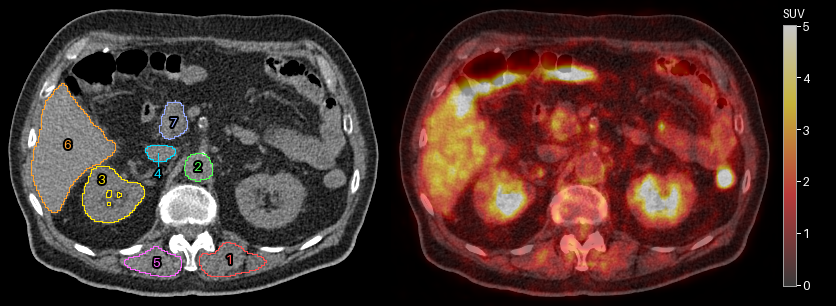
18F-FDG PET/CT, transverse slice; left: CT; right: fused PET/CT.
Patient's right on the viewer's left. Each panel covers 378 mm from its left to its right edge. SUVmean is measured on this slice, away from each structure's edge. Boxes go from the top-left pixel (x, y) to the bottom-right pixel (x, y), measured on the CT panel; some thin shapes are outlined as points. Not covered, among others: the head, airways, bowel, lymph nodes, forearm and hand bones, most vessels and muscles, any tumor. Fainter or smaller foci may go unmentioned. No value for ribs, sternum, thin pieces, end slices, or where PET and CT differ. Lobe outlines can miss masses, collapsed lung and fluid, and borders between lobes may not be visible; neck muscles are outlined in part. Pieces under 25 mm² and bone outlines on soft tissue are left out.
Abdomen.
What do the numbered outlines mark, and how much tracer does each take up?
1: left paraspinal muscles, mean SUV 1.4
2: aorta, mean SUV 1.8
3: right kidney, mean SUV 3.7
4: IVC, mean SUV 1.3
5: right paraspinal muscles, mean SUV 1.6
6: liver, mean SUV 2.9 outside the focus
7: pancreas, mean SUV 2.1
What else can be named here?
Left kidney: (235, 173) to (304, 227); mean SUV 3.1
Vertebrae (parts of two levels): (161, 185) to (215, 225) and (162, 209) to (169, 222) and (199, 231) to (214, 250) and (170, 236) to (181, 252) and (175, 239) to (206, 270); mean SUV 1.9
Right ribs: (41, 82) to (53, 96) and (28, 128) to (35, 145) and (30, 194) to (41, 213) and (74, 243) to (93, 255) and (119, 245) to (140, 253)
Left ribs: (344, 114) to (351, 132) and (352, 169) to (358, 192) and (301, 236) to (321, 249) and (262, 248) to (283, 252)
Increased uptake in or close to the left kidney lies at (249, 180) to (286, 214); peak above the display maximum of SUV 5. Increased uptake in or close to the right kidney lies at (105, 187) to (131, 214); peak above the display maximum of SUV 5.
Focal uptake at the edge of the liver, at (63, 82) to (98, 115): peak above the display maximum of SUV 5.
Further areas of uptake in the abdomen or pelvis: (158, 68) to (196, 79), (327, 169) to (340, 186) and (103, 75) to (123, 86); brightest of these: peak above the display maximum of SUV 5.